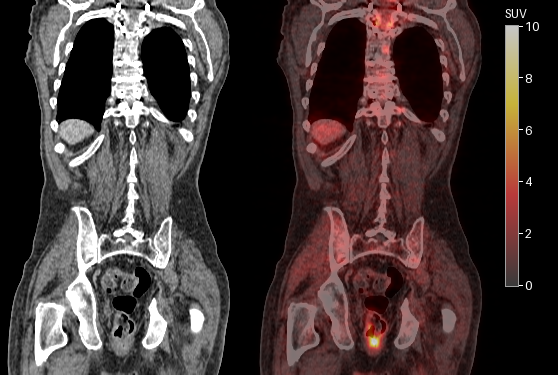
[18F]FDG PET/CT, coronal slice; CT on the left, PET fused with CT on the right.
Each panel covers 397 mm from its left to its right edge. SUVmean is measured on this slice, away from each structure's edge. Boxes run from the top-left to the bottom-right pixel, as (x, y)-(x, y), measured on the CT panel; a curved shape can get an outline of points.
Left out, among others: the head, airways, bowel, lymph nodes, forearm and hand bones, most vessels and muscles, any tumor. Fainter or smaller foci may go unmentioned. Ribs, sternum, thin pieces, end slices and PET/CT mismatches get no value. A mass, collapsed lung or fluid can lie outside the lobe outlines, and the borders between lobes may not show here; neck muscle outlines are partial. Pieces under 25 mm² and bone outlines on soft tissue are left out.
The plane lies in the back part of the trunk.
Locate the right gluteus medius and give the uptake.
At (32, 216)-(77, 301); SUVmean 1.6.
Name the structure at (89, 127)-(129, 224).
Right deep back muscles, SUVmean 1.0.
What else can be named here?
Right lower lobe: (57, 26)-(112, 128); SUVmean 0.5
Right ilium, acetabulum and ischium: (66, 208)-(100, 350); SUVmean 1.3
Right scapula: outline (59, 0) (70, 0) (74, 4) (84, 4) (89, 0) (93, 1) (84, 10) (76, 10) (72, 13) (70, 23) (63, 34) (63, 40) (59, 41) (58, 63) (54, 65) (54, 51) (60, 30) (70, 20) (68, 7) (62, 5); SUVmean 0.8
Right upper lobe: (77, 19)-(109, 35)
Left deep back muscles: (136, 124)-(173, 231); SUVmean 1.0
Right ribs: (77, 7)-(110, 23) and (114, 24)-(116, 33) and (65, 43)-(72, 55) and (59, 64)-(64, 74) and (54, 81)-(59, 91) and (111, 90)-(113, 95) and (50, 97)-(56, 108) and (103, 109)-(109, 117) and (51, 120)-(56, 130) and outline (100, 135) (102, 135) (102, 140) (91, 155) (87, 156) (79, 164) (70, 164) (75, 157) (82, 156) and (56, 142)-(63, 153)
Sacrum: (97, 227)-(156, 265); SUVmean 1.4
Left gluteus maximus: (180, 234)-(217, 316) and (181, 343)-(201, 374); SUVmean 0.9
Left ribs: (156, 15)-(183, 27) and (144, 28)-(147, 33) and (183, 39)-(191, 50) and (188, 56)-(194, 66) and (190, 73)-(196, 83) and (142, 84)-(146, 95) and (192, 92)-(199, 102) and (150, 109)-(166, 121) and (188, 111)-(194, 121) and (180, 129)-(191, 140)
Left lower lobe: (141, 28)-(189, 121); SUVmean 0.5
Right femur: (34, 302)-(66, 366); SUVmean 0.7
Left scapula: outline (195, 0) (202, 0) (202, 6) (194, 11) (193, 18) (197, 27) (201, 30) (207, 45) (212, 80) (208, 78) (210, 67) (207, 61) (205, 43) (201, 34) (195, 29) (194, 22) (187, 14) (177, 14) (162, 5) (165, 4) (177, 9) (188, 9) (194, 5); SUVmean 0.8
Right gluteus minimus: outline (65, 281) (68, 281) (65, 290) (61, 293) (57, 293) (56, 295) (52, 295) (51, 297) (42, 299) (42, 296) (53, 291)
Left ilium: (153, 217)-(170, 267); SUVmean 1.8
Left femur: (190, 307)-(202, 333)
Left hip bone: (142, 298)-(166, 348); SUVmean 1.1
Liver: (60, 120)-(93, 143); SUVmean 2.7
Vertebrae (parts of 13 levels): outline (145, 9) (150, 11) (152, 18) (151, 20) (150, 16) (144, 14) (145, 20) (141, 21) (140, 25) (137, 23) (136, 25) (131, 25) (133, 22) (129, 20) (125, 27) (123, 27) (125, 19) (120, 20) (119, 16) (116, 17) (116, 20) (119, 22) (120, 27) (114, 21) (115, 15) (119, 15) (124, 11) (125, 16) (127, 15) (134, 22) (137, 20) (139, 13) and (113, 26)-(143, 55) and (114, 49)-(124, 57) and (130, 52)-(137, 61) and (114, 60)-(139, 72) and (113, 71)-(140, 87) and (115, 75)-(119, 78) and (133, 88)-(139, 93) and (118, 90)-(123, 93) and (119, 103)-(121, 106) and (111, 103)-(147, 126) and (115, 122)-(117, 125) and (144, 122)-(147, 126) and (129, 131)-(135, 143) and (130, 148)-(136, 164) and (127, 165)-(135, 181) and (127, 184)-(137, 198) and (126, 201)-(133, 211) and (122, 214)-(133, 224); SUVmean 1.8 outside the foci
Focal uptake at the edge of the spine, at (122, 19)-(128, 25): peak SUV 4.9 in this picture. There is a focus of increased uptake at the edge of the spine (peak SUV 4.8 in this picture), at (136, 21)-(139, 25). At the edge of a vertebra, degenerative change or muscle can take up FDG; infection, inflammation or a tumor can look the same.
Further areas of uptake in the abdomen or pelvis: (116, 324)-(127, 348); peak above SUV 10, the top of the scale.